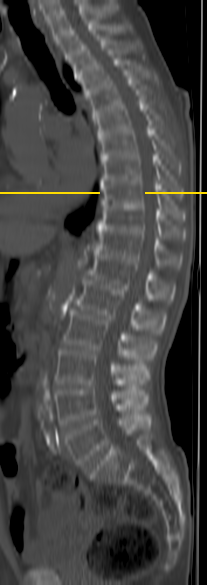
The yellow line on this side view shows where the following axial slice lies.
Level: T9.
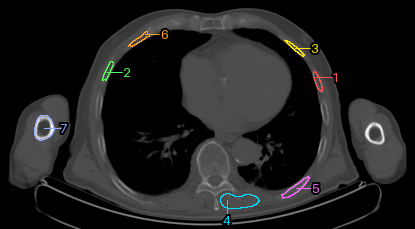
Axial CT, bone window.
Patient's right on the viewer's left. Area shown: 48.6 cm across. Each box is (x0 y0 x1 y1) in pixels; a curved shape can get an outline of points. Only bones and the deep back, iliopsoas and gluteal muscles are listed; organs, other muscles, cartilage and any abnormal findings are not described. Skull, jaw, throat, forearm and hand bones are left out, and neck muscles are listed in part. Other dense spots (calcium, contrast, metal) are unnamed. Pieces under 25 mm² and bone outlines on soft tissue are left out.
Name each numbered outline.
1: left rib 6
2: right rib 6
3: left rib 5
4: left paraspinal muscles
5: left rib 9
6: right rib 5
7: right humerus
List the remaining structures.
Part of T8: (214 199 218 209)
T9: (196 142 237 195)
Left rib 7: (321 102 328 123)
Left rib 8: (318 137 325 160)
Right rib 7: (96 94 101 117)
Right rib 8: (98 133 105 158)
Right rib 9: (112 177 136 200)
Sternum: (199 18 225 29)
Left humerus: (365 121 385 145)
Right paraspinal muscles: (175 193 211 209)